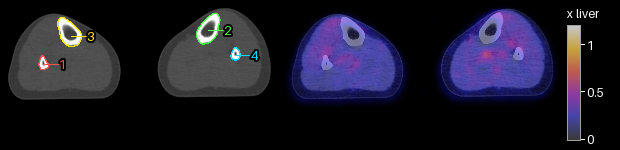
PET/CT with FDG, axial view (bone window); left: CT; right: fused PET/CT.
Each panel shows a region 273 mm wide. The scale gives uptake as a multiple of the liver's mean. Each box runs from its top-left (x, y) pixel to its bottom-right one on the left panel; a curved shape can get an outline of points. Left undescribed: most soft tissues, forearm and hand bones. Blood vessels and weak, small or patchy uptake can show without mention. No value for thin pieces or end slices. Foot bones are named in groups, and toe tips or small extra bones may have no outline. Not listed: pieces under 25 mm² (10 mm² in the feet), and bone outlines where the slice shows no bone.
Lower legs.
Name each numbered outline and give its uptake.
1: right fibula
2: left tibia, about 0.1 x liver
3: right tibia, about 0.1 x liver
4: left fibula